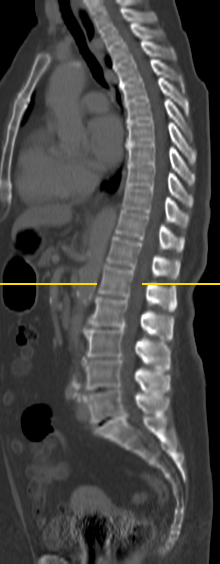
Sagittal CT along the spine; the yellow line, broken over the vertebra, marks the level of the next picture.
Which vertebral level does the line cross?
The slice is at L1.
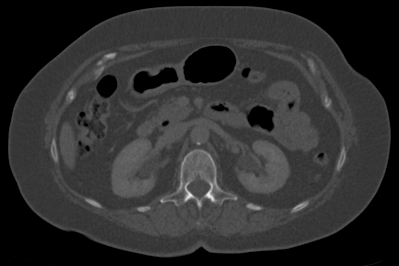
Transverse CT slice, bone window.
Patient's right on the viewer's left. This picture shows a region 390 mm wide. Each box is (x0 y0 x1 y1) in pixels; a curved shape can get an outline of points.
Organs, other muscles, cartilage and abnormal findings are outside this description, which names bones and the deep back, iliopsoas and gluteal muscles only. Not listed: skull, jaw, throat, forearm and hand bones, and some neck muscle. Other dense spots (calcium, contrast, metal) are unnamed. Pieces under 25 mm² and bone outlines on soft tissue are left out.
Structures:
L1 vertebra: outline 195,149 209,154 216,166 217,187 236,195 236,199 224,199 222,204 215,204 204,196 209,191 209,183 205,179 193,179 186,190 194,197 180,205 172,201 161,202 161,198 180,187 181,163
Left 9th rib: (324 97 331 108)
Left 10th rib: (337 148 345 170)
Left 11th rib: (290 202 308 211)
Left 12th rib: (246 203 262 210)
Right 9th rib: (66 91 74 102)
Right 10th rib: (50 140 57 162)
Right 11th rib: (86 198 100 207)
Right 12th rib: (138 206 149 211)
Left deep back muscles: (207 203 268 234)
Right deep back muscles: (126 206 194 234)